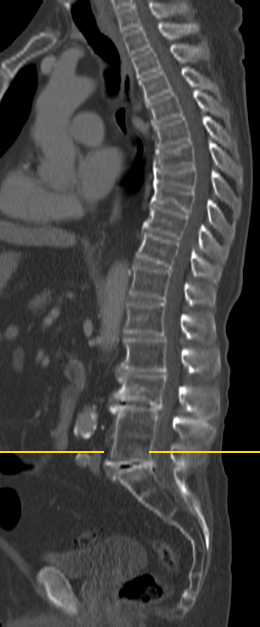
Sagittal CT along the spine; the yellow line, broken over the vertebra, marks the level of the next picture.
The line runs through the body of L5.
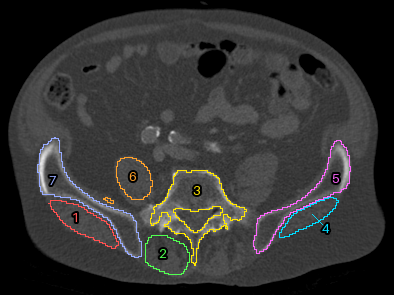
Axial CT, bone window.
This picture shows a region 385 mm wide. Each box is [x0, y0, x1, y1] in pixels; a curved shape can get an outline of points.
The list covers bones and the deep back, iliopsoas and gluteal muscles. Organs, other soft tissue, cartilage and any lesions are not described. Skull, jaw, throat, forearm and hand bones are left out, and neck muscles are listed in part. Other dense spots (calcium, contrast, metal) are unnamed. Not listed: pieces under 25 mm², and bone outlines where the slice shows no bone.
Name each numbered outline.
1: right gluteus medius
2: right deep back muscles
3: L5 vertebra
4: left gluteus medius
5: left ilium
6: right psoas and iliacus
7: right ilium
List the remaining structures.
Sacrum: [140, 207, 153, 222]
Left deep back muscles: [202, 238, 249, 274]
Left psoas: [236, 153, 275, 202]
Left iliacus: [314, 167, 323, 180]